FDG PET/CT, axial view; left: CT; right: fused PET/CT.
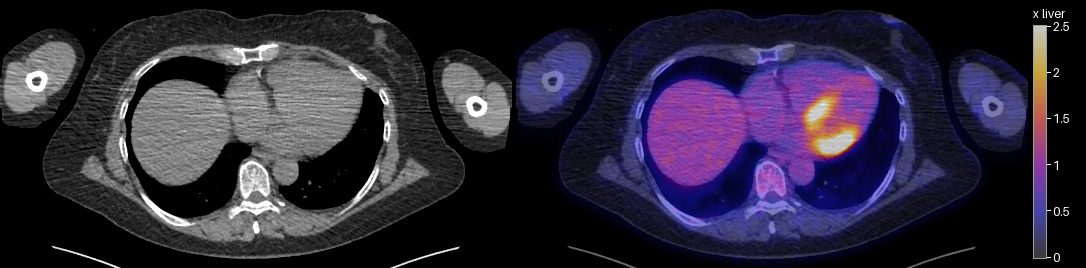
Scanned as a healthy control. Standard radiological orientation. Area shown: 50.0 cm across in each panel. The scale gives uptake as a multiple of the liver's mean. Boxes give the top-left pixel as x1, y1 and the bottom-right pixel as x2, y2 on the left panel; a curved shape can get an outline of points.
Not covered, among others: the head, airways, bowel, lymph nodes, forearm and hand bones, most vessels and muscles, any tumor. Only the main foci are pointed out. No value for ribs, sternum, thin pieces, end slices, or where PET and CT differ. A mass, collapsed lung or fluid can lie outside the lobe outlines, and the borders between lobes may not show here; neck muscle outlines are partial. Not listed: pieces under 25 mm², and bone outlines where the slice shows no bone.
Level of the lung bases and upper abdomen.
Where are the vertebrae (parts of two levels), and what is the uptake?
At x1=240 y1=161 x2=270 y2=196 and x1=229 y1=202 x2=279 y2=217 and x1=254 y1=222 x2=257 y2=231; mean uptake 0.9 times the liver's.
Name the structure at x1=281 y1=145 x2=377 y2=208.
Left lower lobe, mean uptake 0.3 times the liver's.
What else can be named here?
Left deep back muscles: x1=261 y1=212 x2=308 y2=231; mean uptake 0.4 times the liver's
Left ribs: x1=349 y1=66 x2=365 y2=79 and x1=380 y1=89 x2=387 y2=104 and x1=383 y1=121 x2=390 y2=140 and x1=341 y1=166 x2=377 y2=213
Left ventricle: x1=286 y1=80 x2=351 y2=145; mean uptake 1.4 times the liver's
Right middle lobe: outline 179,57 226,67 220,98 211,89 188,79 167,79 150,87 134,112 127,115 141,77 150,68; mean uptake 0.2 times the liver's
Myocardium: outline 331,72 342,72 356,81 359,88 356,116 350,130 337,144 322,153 306,154 300,146 313,146 327,140 345,119 352,99 348,83 339,79 328,80 287,122 281,120 280,114 312,81; mean uptake 1.7 times the liver's
Right ribs: x1=135 y1=60 x2=157 y2=77 and x1=120 y1=100 x2=126 y2=117 and x1=120 y1=137 x2=126 y2=160 and outline 141,194 145,195 161,211 190,224 175,225 166,221 144,201
Right lower lobe: outline 129,114 132,114 131,147 135,156 147,173 164,183 194,179 212,164 224,143 241,143 248,148 248,155 238,163 234,189 225,204 198,216 173,215 159,207 130,164 126,127; mean uptake 0.4 times the liver's
Left atrium: x1=266 y1=129 x2=297 y2=151; mean uptake 0.9 times the liver's
Sternum: x1=239 y1=46 x2=265 y2=62
Left humerus: x1=466 y1=96 x2=486 y2=116; mean uptake 0.3 times the liver's
Right atrium: x1=229 y1=94 x2=274 y2=139; mean uptake 0.9 times the liver's
Right humerus: x1=26 y1=71 x2=47 y2=91; mean uptake 0.3 times the liver's
Right deep back muscles: x1=206 y1=212 x2=251 y2=236; mean uptake 0.3 times the liver's
Liver: x1=133 y1=82 x2=226 y2=181; mean uptake on this slice 1.0 times the whole liver's mean
Left upper lobe: x1=344 y1=90 x2=383 y2=155; mean uptake 0.2 times the liver's
Aorta: x1=273 y1=162 x2=298 y2=185; mean uptake 0.8 times the liver's
Right ventricle: x1=260 y1=61 x2=331 y2=111; mean uptake 0.8 times the liver's